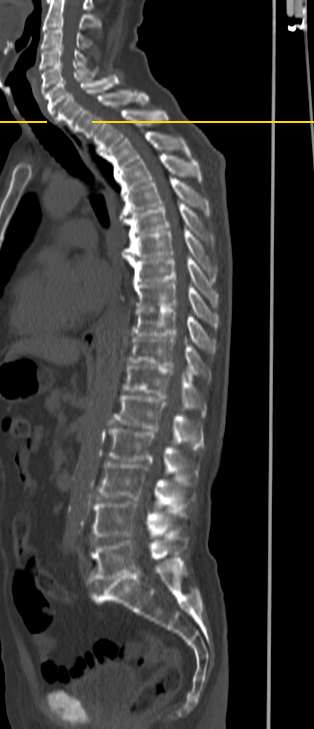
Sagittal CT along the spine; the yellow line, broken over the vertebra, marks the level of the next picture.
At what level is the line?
Level: T1.
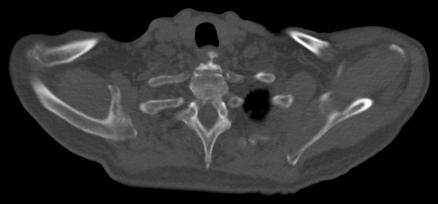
Transverse CT slice, bone window.
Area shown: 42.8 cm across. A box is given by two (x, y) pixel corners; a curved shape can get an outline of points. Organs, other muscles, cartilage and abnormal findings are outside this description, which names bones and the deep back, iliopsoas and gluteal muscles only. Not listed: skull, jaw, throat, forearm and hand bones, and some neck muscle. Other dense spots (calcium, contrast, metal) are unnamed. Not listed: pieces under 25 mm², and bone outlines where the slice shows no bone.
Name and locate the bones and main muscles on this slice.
[{"structure": "part of C7", "location": "(196, 60)-(220, 70)"}, {"structure": "T1 vertebra", "location": "(188, 74)-(227, 99)"}, {"structure": "part of T2", "location": "outline (215, 100) (223, 101) (231, 125) (215, 138) (207, 167) (204, 144) (198, 132) (183, 120) (173, 117) (176, 112) (186, 109) (188, 103) (197, 101) (198, 120) (209, 129) (218, 119) (218, 109) (213, 105)"}, {"structure": "part of T3", "location": "(238, 138)-(244, 145)"}, {"structure": "left 1st rib", "location": "(255, 72)-(274, 82) and (227, 72)-(238, 81)"}, {"structure": "left 2nd rib", "location": "(272, 95)-(292, 106) and (229, 96)-(242, 105)"}, {"structure": "right 1st rib", "location": "(148, 75)-(187, 85)"}, {"structure": "right 2nd rib", "location": "(141, 98)-(184, 113)"}, {"structure": "left clavicle", "location": "(288, 30)-(328, 56)"}, {"structure": "right clavicle", "location": "(33, 37)-(98, 65)"}, {"structure": "left scapula", "location": "outline (326, 94) (332, 97) (329, 104) (333, 108) (343, 109) (358, 97) (372, 98) (374, 102) (368, 109) (334, 126) (292, 164) (288, 155) (308, 141) (326, 120) (317, 110) (319, 97) and (379, 45)-(406, 78) and (336, 60)-(377, 79)"}, {"structure": "right scapula", "location": "outline (35, 78) (71, 107) (100, 119) (108, 113) (111, 103) (108, 87) (118, 90) (122, 110) (126, 117) (130, 117) (136, 129) (135, 135) (114, 139) (77, 126) (40, 102) (31, 84)"}, {"structure": "left deep back muscles", "location": "(215, 131)-(243, 165)"}, {"structure": "right deep back muscles", "location": "(167, 124)-(201, 162)"}]